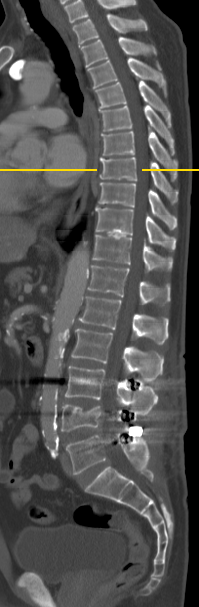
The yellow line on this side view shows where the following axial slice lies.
The line crosses the T8 vertebral body.
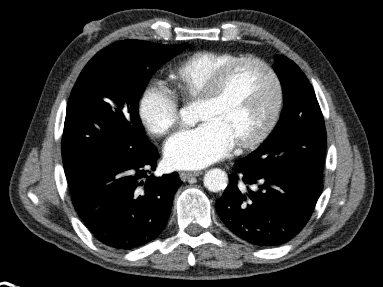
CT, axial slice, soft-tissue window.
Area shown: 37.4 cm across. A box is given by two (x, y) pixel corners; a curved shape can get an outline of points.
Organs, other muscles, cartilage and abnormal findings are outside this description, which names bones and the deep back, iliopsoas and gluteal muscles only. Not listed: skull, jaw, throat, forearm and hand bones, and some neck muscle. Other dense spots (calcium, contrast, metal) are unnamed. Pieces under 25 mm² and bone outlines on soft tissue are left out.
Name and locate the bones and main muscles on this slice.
Anatomy:
Part of T7: (189, 252)-(194, 264)
T8 vertebra: (160, 189)-(225, 253)
Left 5th rib: (314, 81)-(328, 117)
Left 6th rib: (326, 146)-(336, 170)
Left 7th rib: (315, 189)-(330, 217)
Left 8th rib: (254, 246)-(288, 257)
Right 5th rib: (55, 103)-(65, 139)
Right 6th rib: (55, 166)-(66, 200)
Right 7th rib: (73, 220)-(96, 250)
Right 8th rib: (127, 242)-(159, 259)
Sternum: (174, 27)-(220, 39)
Right scapula: (29, 193)-(37, 202)
Left deep back muscles: (198, 246)-(240, 264)
Right deep back muscles: (154, 248)-(186, 267)